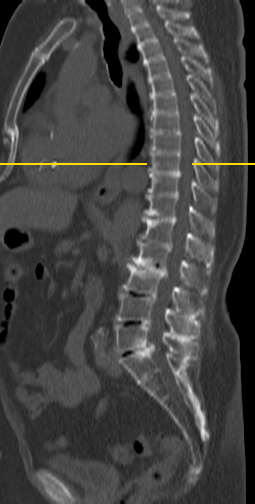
The yellow line on this side view shows where the following axial slice lies.
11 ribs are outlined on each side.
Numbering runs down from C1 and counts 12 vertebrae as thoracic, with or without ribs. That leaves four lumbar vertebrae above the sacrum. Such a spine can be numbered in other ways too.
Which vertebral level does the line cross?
The line crosses the T9 vertebral body.
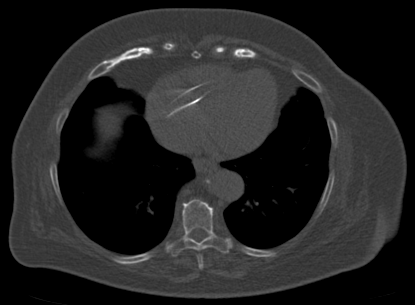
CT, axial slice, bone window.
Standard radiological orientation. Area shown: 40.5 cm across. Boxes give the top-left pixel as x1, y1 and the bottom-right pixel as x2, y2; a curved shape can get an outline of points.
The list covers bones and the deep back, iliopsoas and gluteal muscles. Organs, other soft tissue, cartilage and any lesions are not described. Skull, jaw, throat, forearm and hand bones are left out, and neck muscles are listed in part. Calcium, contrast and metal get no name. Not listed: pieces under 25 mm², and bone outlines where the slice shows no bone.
The part of T8 is at x1=195 y1=253 x2=202 y2=267. T9 vertebra: x1=169 y1=199 x2=228 y2=255. Left 6th rib at x1=293 y1=71 x2=321 y2=92. The left 7th rib is at x1=327 y1=119 x2=337 y2=147. The left 8th rib is at x1=316 y1=173 x2=333 y2=218. Left 9th rib at x1=240 y1=247 x2=275 y2=256 and x1=224 y1=238 x2=233 y2=247. Right 6th rib at x1=88 y1=59 x2=119 y2=79. The right 7th rib is at x1=56 y1=110 x2=67 y2=132. Right 8th rib: x1=50 y1=163 x2=61 y2=202. The right 9th rib is at x1=114 y1=251 x2=152 y2=262 and x1=164 y1=243 x2=173 y2=250. Left deep back muscles: x1=205 y1=251 x2=243 y2=269. The right deep back muscles are at x1=150 y1=253 x2=195 y2=273.